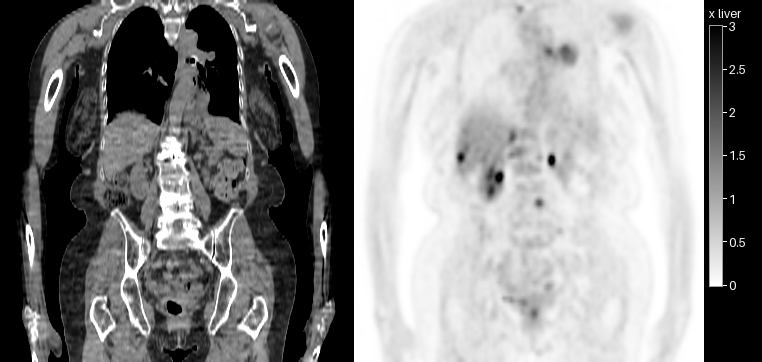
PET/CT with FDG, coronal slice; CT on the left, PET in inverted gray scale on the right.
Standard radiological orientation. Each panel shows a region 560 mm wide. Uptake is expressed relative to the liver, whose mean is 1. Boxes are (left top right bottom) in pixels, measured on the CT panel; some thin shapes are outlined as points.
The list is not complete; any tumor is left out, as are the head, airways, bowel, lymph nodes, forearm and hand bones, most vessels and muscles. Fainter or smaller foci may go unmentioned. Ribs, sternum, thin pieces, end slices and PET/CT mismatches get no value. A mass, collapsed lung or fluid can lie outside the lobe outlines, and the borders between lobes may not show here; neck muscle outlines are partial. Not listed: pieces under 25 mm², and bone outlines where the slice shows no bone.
The plane lies in the middle of the trunk.
The left adrenal gland is at (192 134 195 143). Right adrenal gland: (153 137 157 146). The right kidney is at (131 159 147 199). The liver is at (103 112 159 180), here 1.0 times the whole liver's mean. Left lower lobe (197 53 238 121): mean uptake 0.4 times the liver's. Right lower lobe, (106 44 177 124), mean uptake 0.3 times the liver's. The left upper lobe is at (186 6 236 65), mean uptake 0.4 times the liver's away from the focus. The right upper lobe is at (108 6 165 68), mean uptake 0.3 times the liver's. The pancreas is at (209 150 222 164). Spleen, (205 115 246 155), mean uptake 0.7 times the liver's. The stomach is at (196 125 208 133). Aorta, (169 75 189 130) and (179 31 197 49), mean uptake 0.8 times the liver's. Pulmonary artery at (194 50 200 55). Left deep back muscles: (179 0 187 2). The right deep back muscles are at (155 0 166 2). The left gluteus maximus is at (261 265 271 289). The right gluteus maximus is at (88 265 94 283). The left gluteus medius is at (233 218 268 295), mean uptake 0.3 times the liver's. The right gluteus medius is at (91 218 121 295), mean uptake 0.4 times the liver's. Left gluteus minimus: (237 275 246 289). Left psoas, (190 162 208 214), mean uptake 0.3 times the liver's. Right psoas, (141 178 157 224), mean uptake 0.4 times the liver's. Left ilium, acetabulum and ischium, (208 209 242 333), mean uptake 0.3 times the liver's. Right hip bone outline 113,209 118,209 121,212 132,233 140,237 141,240 140,249 143,261 140,267 137,268 135,277 141,305 150,328 148,333 141,333 139,328 132,324 126,303 122,299 121,284 125,274 125,237 119,224 119,218 113,217 111,214: mean uptake 0.4 times the liver's. Sacrum (157 231 213 258) and (142 240 149 258): mean uptake 0.7 times the liver's. The left femur is at (238 296 267 339), mean uptake 0.1 times the liver's. Right femur (90 296 115 342): mean uptake 0.2 times the liver's. The left humerus is at (280 56 298 96), mean uptake 0.2 times the liver's. The right humerus is at (44 69 61 111), mean uptake 0.2 times the liver's. Left scapula: outline 215,0 243,0 243,2 239,3 238,8 243,9 246,24 255,25 255,30 246,30 244,19 232,5 225,5 224,2 215,2. The right scapula is at outline 111,0 116,6 127,6 131,0 134,0 134,2 132,3 131,8 118,8 117,11 111,11 108,18 105,18 102,22 100,36 95,36 94,31 100,30 102,19 111,11 111,6 109,5. Vertebrae (parts of 10 levels), (168 0 177 5) and (155 0 170 11) and (174 3 188 11) and (175 19 179 21) and (165 19 180 36) and (165 34 175 43) and (165 137 177 143) and (157 144 183 161) and (157 159 186 177) and (160 181 190 199) and (161 197 192 217) and (157 215 200 233), mean uptake 0.8 times the liver's. Right ribs at (146 3 156 8) and (160 16 163 21) and (113 22 120 33) and (105 44 110 55) and (102 62 105 74) and (102 81 105 89) and (103 97 106 108) and (104 115 107 124) and (101 137 104 149) and (100 169 103 180). Left ribs at (189 3 195 8) and (182 16 183 24) and (231 25 237 40) and (238 47 242 58) and (237 66 241 74) and (239 81 242 93) and (239 97 242 108) and (241 115 245 127) and (247 144 251 152) and (246 169 249 177).
On PET there is increased uptake at (133 169 148 183) and (134 184 140 196), in or next to the right kidney (highest among them: peak over 3 x liver, where the scale ends).
There is a focus of increased uptake at the edge of the left upper lobe (peak uptake 1.9 times the liver's mean), at (205 47 219 61).
There is increased uptake at (194 156 200 164) and (104 153 110 161) (highest among them: peak over 3 x liver, where the scale ends).